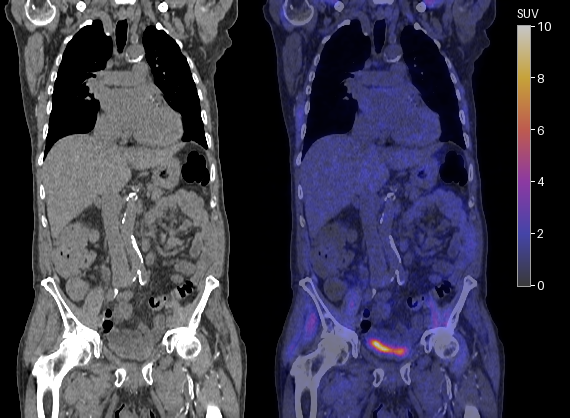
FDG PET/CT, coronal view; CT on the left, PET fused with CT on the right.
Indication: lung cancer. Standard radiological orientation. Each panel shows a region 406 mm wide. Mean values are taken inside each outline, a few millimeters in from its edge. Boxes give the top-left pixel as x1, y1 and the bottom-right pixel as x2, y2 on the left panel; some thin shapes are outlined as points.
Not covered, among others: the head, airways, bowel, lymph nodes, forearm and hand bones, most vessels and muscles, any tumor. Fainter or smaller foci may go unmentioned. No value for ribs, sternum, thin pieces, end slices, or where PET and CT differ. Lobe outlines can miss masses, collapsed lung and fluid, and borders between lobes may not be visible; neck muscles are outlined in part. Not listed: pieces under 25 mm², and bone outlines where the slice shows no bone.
The plane lies in the middle of the trunk.
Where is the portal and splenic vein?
At x1=147 y1=193 x2=149 y2=196.
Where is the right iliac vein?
At x1=97 y1=319 x2=100 y2=325.
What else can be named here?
Left iliac or femoral vein: x1=165 y1=317 x2=169 y2=327
Left atrium: x1=104 y1=90 x2=149 y2=126; SUVmean 1.3
Right common iliac vein: x1=112 y1=276 x2=123 y2=286; SUVmean 1.4
Left iliac artery: x1=162 y1=307 x2=172 y2=316
Left gluteus minimus: x1=205 y1=292 x2=215 y2=323
Left ilium and acetabulum: outline 208,276 215,277 217,284 215,288 208,292 194,331 184,335 171,351 165,350 162,346 162,337 167,330 172,328 188,327 193,313 204,295 206,277; SUVmean 1.3
Right clavicle: x1=76 y1=2 x2=84 y2=10
Left ventricle: x1=134 y1=107 x2=175 y2=140; SUVmean 1.3
Urinary bladder: x1=108 y1=337 x2=149 y2=357; peak above SUV 10, the top of the scale
Left upper lobe: x1=143 y1=28 x2=199 y2=121; SUVmean 0.3
Right ilium and acetabulum: outline 46,277 52,277 56,290 74,318 98,334 100,341 98,357 96,357 93,347 87,346 83,340 67,340 63,336 66,328 59,306 51,292 46,290 42,284 42,279; SUVmean 1.2
Right lower lobe: x1=44 y1=109 x2=95 y2=156; SUVmean 0.3
Pulmonary artery: x1=103 y1=64 x2=147 y2=85; SUVmean 1.1
Right common iliac artery: x1=129 y1=270 x2=136 y2=282
Right femur: x1=32 y1=337 x2=90 y2=417; SUVmean 0.6
Right pubic bone: x1=115 y1=367 x2=125 y2=385; SUVmean 0.9
Left femur: x1=176 y1=334 x2=200 y2=359 and x1=206 y1=403 x2=221 y2=417; SUVmean 0.9
Aorta: x1=120 y1=195 x2=141 y2=267 and x1=126 y1=45 x2=142 y2=61; SUVmean 1.2
Right iliac artery: x1=106 y1=289 x2=117 y2=299 and x1=97 y1=313 x2=102 y2=318
Vertebra: x1=115 y1=0 x2=133 y2=3
Right humerus: x1=25 y1=0 x2=54 y2=25; SUVmean 0.6
Left pubic bone: x1=142 y1=362 x2=151 y2=383; SUVmean 1.1
Left gluteus medius: x1=219 y1=309 x2=222 y2=318
Myocardium: outline 154,103 166,103 174,111 178,112 182,120 182,136 180,140 169,145 150,145 149,143 142,143 132,136 134,129 142,137 153,141 168,141 174,136 176,126 172,116 168,111 153,106; SUVmean 1.3
Right gluteus minimus: x1=42 y1=292 x2=59 y2=350; SUVmean 2.5
Right upper lobe: x1=53 y1=21 x2=111 y2=98; SUVmean 0.3
Left common iliac artery: x1=137 y1=268 x2=147 y2=284; SUVmean 1.3
Left ribs: x1=156 y1=24 x2=168 y2=33 and x1=176 y1=39 x2=182 y2=48 and x1=187 y1=58 x2=192 y2=68 and x1=192 y1=73 x2=197 y2=83 and x1=197 y1=90 x2=201 y2=100 and x1=201 y1=111 x2=206 y2=125 and x1=205 y1=133 x2=210 y2=147 and x1=211 y1=165 x2=213 y2=181 and x1=211 y1=197 x2=215 y2=205
Liver: x1=42 y1=135 x2=179 y2=237; SUVmean 1.4
Right atrium: x1=98 y1=114 x2=121 y2=136; SUVmean 1.2
Right gluteus medius: x1=26 y1=300 x2=46 y2=351; SUVmean 1.3
Left iliopsoas: x1=170 y1=287 x2=203 y2=325 and x1=194 y1=349 x2=208 y2=374; SUVmean 2.0
Pancreas: x1=148 y1=186 x2=163 y2=200; SUVmean 1.2
Inferior vena cava: x1=101 y1=187 x2=127 y2=271 and x1=93 y1=124 x2=114 y2=147; SUVmean 1.2
Right middle lobe: x1=52 y1=88 x2=98 y2=115; SUVmean 0.3
Right ribs: x1=80 y1=21 x2=91 y2=27 and x1=64 y1=36 x2=70 y2=44 and x1=56 y1=54 x2=61 y2=65 and x1=51 y1=73 x2=55 y2=81 and x1=48 y1=86 x2=52 y2=95 and x1=47 y1=101 x2=51 y2=113 and x1=43 y1=126 x2=47 y2=140 and x1=38 y1=152 x2=42 y2=164 and x1=40 y1=186 x2=43 y2=198 and x1=42 y1=216 x2=46 y2=226
Left thyroid lobe: x1=129 y1=13 x2=132 y2=18
Left lower lobe: x1=183 y1=116 x2=206 y2=147; SUVmean 0.4
Stomach: x1=151 y1=157 x2=180 y2=186; SUVmean 1.5
Left clavicle: x1=159 y1=2 x2=166 y2=12
Left common iliac vein: x1=122 y1=276 x2=129 y2=286
Right iliopsoas: x1=61 y1=289 x2=102 y2=327; SUVmean 1.7
Focal uptake in the lower neck, left of the midline, next to the left clavicle, at x1=167 y1=0 x2=175 y2=5: peak SUV 3.0 in this picture.